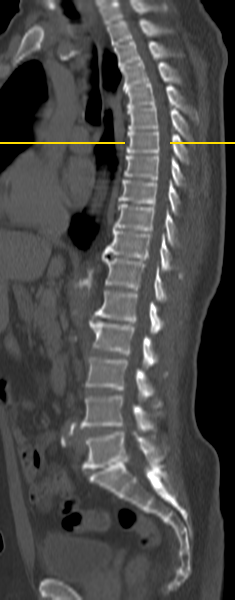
The yellow line on this side view shows where the following axial slice lies.
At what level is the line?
The line runs through the body of T7.
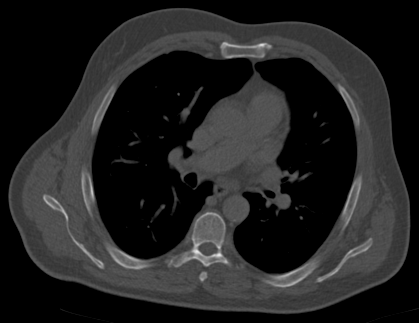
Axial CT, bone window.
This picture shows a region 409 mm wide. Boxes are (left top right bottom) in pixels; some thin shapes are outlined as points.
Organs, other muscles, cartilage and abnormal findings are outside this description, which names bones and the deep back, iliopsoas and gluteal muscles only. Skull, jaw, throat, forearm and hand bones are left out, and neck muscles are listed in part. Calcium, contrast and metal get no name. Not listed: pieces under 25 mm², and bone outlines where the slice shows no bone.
[{"structure": "part of T6", "location": "(200 271 205 280)"}, {"structure": "T7 vertebra", "location": "(169 213 232 266)"}, {"structure": "left 5th rib", "location": "(339 85 358 127)"}, {"structure": "left 6th rib", "location": "(342 177 359 230)"}, {"structure": "left 7th rib", "location": "(263 262 316 286)"}, {"structure": "right 5th rib", "location": "outline 111,87 115,90 113,95 105,108 98,129 92,133 94,117"}, {"structure": "right 6th rib", "location": "(82 171 93 216)"}, {"structure": "right 7th rib", "location": "(108 245 150 269) and (165 256 174 263)"}, {"structure": "sternum", "location": "(222 42 261 58)"}, {"structure": "left scapula", "location": "outline 369,239 372,243 366,250 349,257 336,272 317,281 319,277 331,272 348,251"}, {"structure": "right scapula", "location": "outline 44,195 53,197 63,207 67,215 69,231 103,263 103,268 99,267 74,242 68,232 64,215 50,207 44,201"}, {"structure": "left deep back muscles", "location": "(209 267 246 290)"}, {"structure": "right deep back muscles", "location": "(161 262 199 286)"}]